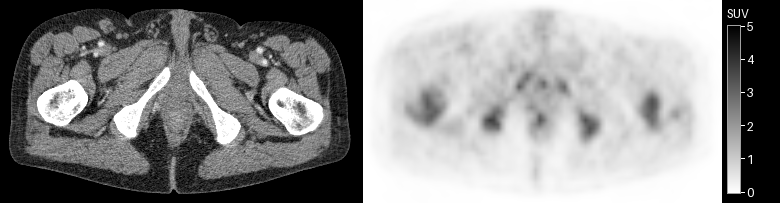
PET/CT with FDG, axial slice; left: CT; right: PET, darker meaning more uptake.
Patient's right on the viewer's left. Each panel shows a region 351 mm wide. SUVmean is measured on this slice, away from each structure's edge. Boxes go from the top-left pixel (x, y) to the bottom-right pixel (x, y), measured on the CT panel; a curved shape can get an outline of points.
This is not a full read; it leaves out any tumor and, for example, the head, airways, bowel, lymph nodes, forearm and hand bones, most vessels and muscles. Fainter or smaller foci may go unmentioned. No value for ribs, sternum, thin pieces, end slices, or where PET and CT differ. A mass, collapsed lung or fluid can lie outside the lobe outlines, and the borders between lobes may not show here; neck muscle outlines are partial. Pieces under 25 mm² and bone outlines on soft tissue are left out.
Pelvic level.
| Structure | Location | Uptake |
|---|---|---|
| left gluteus maximus | (200, 134) to (324, 178) | mean SUV 0.5 |
| right gluteus maximus | (29, 126) to (147, 173) | mean SUV 0.6 |
| left iliopsoas muscle | (268, 68) to (285, 88) | mean SUV 1.0 |
| right iliopsoas muscle | (71, 62) to (90, 82) | mean SUV 1.1 |
| left ischiopubic ramus and ischium | outline (189, 71) (201, 80) (215, 104) (238, 120) (238, 133) (227, 144) (217, 141) (213, 117) (189, 82) | mean SUV 2.6 |
| right ischiopubic ramus and ischium | outline (165, 68) (170, 72) (167, 81) (145, 102) (135, 136) (128, 138) (117, 128) (114, 115) (125, 106) (138, 102) | mean SUV 2.8 |
| left femur | (268, 88) to (323, 134) | mean SUV 1.8 |
| right femur | (36, 80) to (87, 126) | mean SUV 2.1 |